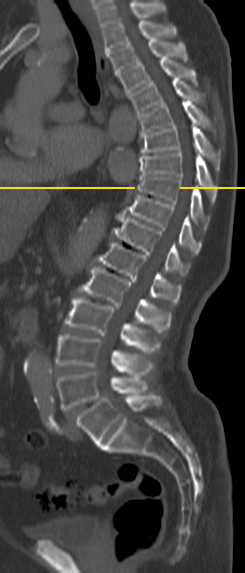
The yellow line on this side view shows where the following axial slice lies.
The line runs through the body of T9.
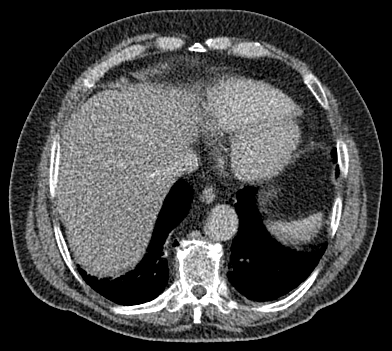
CT, axial slice, soft-tissue window.
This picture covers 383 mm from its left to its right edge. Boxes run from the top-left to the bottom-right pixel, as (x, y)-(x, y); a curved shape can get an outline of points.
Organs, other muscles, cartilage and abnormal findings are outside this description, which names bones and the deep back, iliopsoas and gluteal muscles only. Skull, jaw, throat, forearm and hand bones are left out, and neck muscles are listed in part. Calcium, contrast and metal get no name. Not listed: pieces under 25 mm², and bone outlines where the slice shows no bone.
| Structure | Location |
|---|---|
| part of T8 | (195, 306)-(200, 322) |
| T9 vertebra | (167, 241)-(229, 312) |
| left 6th rib | (304, 74)-(326, 108) |
| left 7th rib | (337, 141)-(346, 177) |
| left 8th rib | (330, 198)-(340, 235) |
| left 9th rib | outline (315, 273) (313, 282) (308, 288) (285, 308) (274, 311) (257, 309) (285, 300) and (219, 283)-(225, 294) |
| right 7th rib | (50, 141)-(59, 195) |
| right 8th rib | (55, 227)-(82, 283) |
| right 9th rib | outline (175, 283) (179, 285) (178, 291) (156, 311) (120, 312) (113, 309) (148, 303) |
| sternum | (190, 43)-(204, 50) |
| left deep back muscles | (204, 307)-(251, 326) |
| right deep back muscles | (152, 309)-(191, 323) |